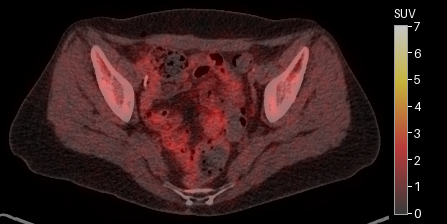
[18F]FDG PET/CT, axial view; PET fused with CT.
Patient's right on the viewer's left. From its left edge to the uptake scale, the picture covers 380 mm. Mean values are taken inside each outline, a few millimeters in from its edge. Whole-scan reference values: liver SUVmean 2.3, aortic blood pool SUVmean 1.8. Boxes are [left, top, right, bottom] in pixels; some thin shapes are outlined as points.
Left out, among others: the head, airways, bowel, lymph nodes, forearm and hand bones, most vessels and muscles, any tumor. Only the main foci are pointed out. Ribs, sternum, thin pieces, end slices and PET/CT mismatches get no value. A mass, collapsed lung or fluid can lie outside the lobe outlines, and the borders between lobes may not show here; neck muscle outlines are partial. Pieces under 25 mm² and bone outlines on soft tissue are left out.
Pelvic level.
| Structure | Location | Uptake |
|---|---|---|
| left external iliac artery | [252, 65, 257, 70] | - |
| left external iliac vein | [247, 71, 256, 81] | - |
| left gluteus maximus | outline 343,115 345,127 336,144 281,167 257,186 244,186 250,170 272,148 311,135 | SUVmean 0.7 |
| right gluteus maximus | outline 53,115 62,116 84,130 136,150 168,195 155,194 122,167 64,143 53,124 | SUVmean 0.7 |
| left gluteus medius | [281, 53, 345, 135] | SUVmean 0.8 |
| right gluteus medius | [50, 53, 92, 124] and [107, 128, 120, 137] | SUVmean 0.8 |
| left gluteus minimus | outline 317,50 325,54 313,90 299,112 287,117 300,94 312,55 | SUVmean 1.0 |
| right gluteus minimus | outline 78,47 86,53 92,80 111,114 97,109 78,81 75,67 | SUVmean 0.9 |
| left iliopsoas | outline 301,35 306,36 305,43 279,74 269,80 260,80 257,77 258,65 276,58 | SUVmean 0.8 |
| right iliopsoas | outline 90,35 99,36 124,58 139,65 142,68 139,81 129,83 90,40 | SUVmean 0.9 |
| left ilium | [264, 47, 308, 121] | SUVmean 1.6 |
| right ilium | [90, 45, 134, 121] | SUVmean 1.7 |
| coccyx or lowest sacrum | outline 166,182 181,190 211,188 219,192 221,187 230,182 233,186 215,195 211,203 206,203 205,198 192,198 191,203 187,204 187,199 166,186 | - |